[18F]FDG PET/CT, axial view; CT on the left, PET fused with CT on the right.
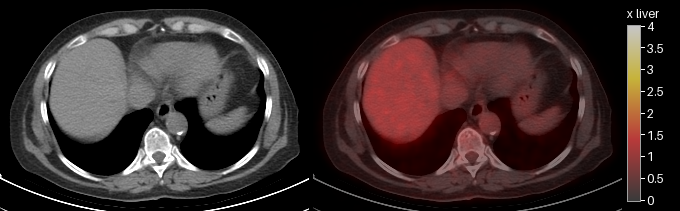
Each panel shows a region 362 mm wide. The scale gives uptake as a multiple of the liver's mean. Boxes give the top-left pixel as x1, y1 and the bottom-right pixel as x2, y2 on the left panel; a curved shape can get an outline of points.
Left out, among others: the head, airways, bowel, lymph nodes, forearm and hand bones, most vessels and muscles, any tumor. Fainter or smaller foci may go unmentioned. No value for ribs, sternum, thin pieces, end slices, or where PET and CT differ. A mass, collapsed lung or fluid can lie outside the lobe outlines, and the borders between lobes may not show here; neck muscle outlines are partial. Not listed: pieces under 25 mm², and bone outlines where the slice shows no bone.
Lower chest and upper abdomen.
Liver, x1=50 y1=38 x2=127 y2=145 and x1=50 y1=123 x2=59 y2=145, mean uptake on this slice 1.1 times the whole liver's mean. The left lower lobe is at outline 261,74 265,105 258,132 249,149 241,158 226,167 207,169 191,163 180,147 188,133 188,119 175,106 192,98 196,102 197,115 209,132 215,136 231,136 250,124 260,109, mean uptake 0.3 times the liver's. Right lower lobe x1=82 y1=110 x2=151 y2=174 and x1=50 y1=116 x2=64 y2=149 and x1=78 y1=156 x2=87 y2=163 and x1=66 y1=145 x2=73 y2=152 and x1=70 y1=154 x2=76 y2=159: mean uptake 0.4 times the liver's. The spleen is at x1=207 y1=107 x2=245 y2=132, mean uptake 0.6 times the liver's. The stomach is at x1=200 y1=70 x2=232 y2=117, mean uptake 0.6 times the liver's. Myocardium: x1=177 y1=46 x2=218 y2=95. The right ventricle is at x1=145 y1=42 x2=198 y2=76, mean uptake 0.5 times the liver's. Aorta, x1=166 y1=111 x2=187 y2=133, mean uptake 0.7 times the liver's. Inferior vena cava x1=128 y1=83 x2=154 y2=109: mean uptake 0.7 times the liver's. Left deep back muscles x1=164 y1=168 x2=202 y2=185: mean uptake 0.3 times the liver's. Right deep back muscles, x1=117 y1=170 x2=156 y2=188, mean uptake 0.4 times the liver's. Vertebrae (parts of two levels), x1=138 y1=128 x2=173 y2=169 and x1=153 y1=163 x2=169 y2=176, mean uptake 0.7 times the liver's. Right ribs: x1=69 y1=36 x2=84 y2=47 and x1=45 y1=62 x2=54 y2=79 and x1=41 y1=103 x2=47 y2=123 and x1=124 y1=149 x2=144 y2=173 and x1=60 y1=156 x2=99 y2=180. The left ribs are at x1=225 y1=30 x2=241 y2=42 and x1=258 y1=58 x2=268 y2=76 and x1=265 y1=98 x2=270 y2=118 and x1=222 y1=147 x2=257 y2=174 and x1=172 y1=147 x2=195 y2=169.